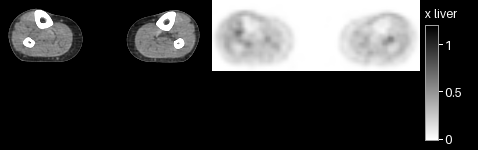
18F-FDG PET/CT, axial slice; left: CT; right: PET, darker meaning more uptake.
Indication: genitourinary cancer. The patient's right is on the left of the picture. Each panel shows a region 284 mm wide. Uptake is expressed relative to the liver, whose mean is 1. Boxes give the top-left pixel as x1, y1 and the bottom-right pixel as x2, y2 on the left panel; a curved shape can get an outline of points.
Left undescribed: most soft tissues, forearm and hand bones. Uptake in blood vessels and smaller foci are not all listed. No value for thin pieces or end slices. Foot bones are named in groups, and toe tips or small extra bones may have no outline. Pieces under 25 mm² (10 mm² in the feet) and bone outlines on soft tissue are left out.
Lower legs.
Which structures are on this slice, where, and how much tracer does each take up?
Left fibula at x1=174 y1=38 x2=183 y2=48. Right fibula: x1=23 y1=37 x2=34 y2=47. The left tibia is at x1=157 y1=11 x2=175 y2=30, mean uptake 0.2 times the liver's. Right tibia x1=34 y1=10 x2=52 y2=28: mean uptake 0.2 times the liver's.